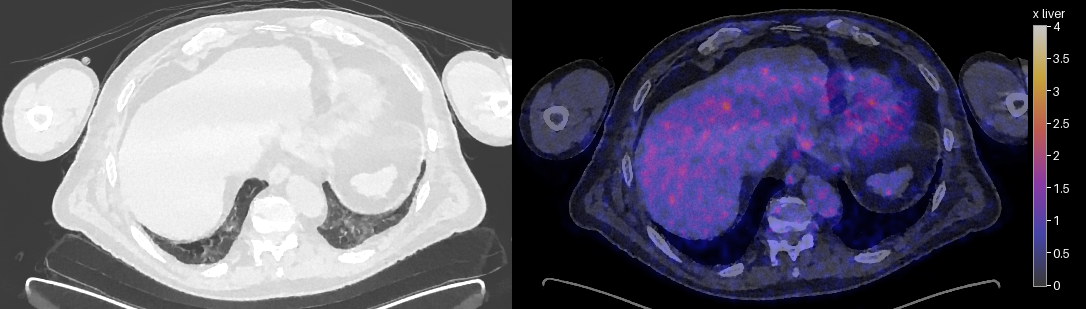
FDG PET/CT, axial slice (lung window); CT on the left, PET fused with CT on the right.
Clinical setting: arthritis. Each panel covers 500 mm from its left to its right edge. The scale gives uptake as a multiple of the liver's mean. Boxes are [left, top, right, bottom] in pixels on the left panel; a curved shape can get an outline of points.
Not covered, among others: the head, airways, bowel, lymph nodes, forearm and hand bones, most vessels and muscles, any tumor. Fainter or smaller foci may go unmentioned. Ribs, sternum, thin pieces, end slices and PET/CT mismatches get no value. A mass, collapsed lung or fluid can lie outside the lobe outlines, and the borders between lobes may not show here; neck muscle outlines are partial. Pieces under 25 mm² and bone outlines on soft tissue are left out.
Level of the lung bases and upper abdomen.
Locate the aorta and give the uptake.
At [285, 176, 324, 216]; mean uptake 0.8 times the liver's.
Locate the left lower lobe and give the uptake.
Outline 424,162 426,169 412,206 395,226 350,249 333,247 319,232 318,225 327,213 322,184 327,185 344,210 359,216 377,216 397,211 407,201 418,183; mean uptake 0.3 times the liver's.
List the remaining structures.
Inferior vena cava: [224, 141, 261, 173]; mean uptake 0.9 times the liver's
Sternum: [266, 25, 283, 30]
Left ribs: [403, 66, 422, 91] and [428, 129, 436, 151] and [415, 183, 428, 211] and [338, 251, 371, 262]
Right deep back muscles: [223, 255, 273, 285]; mean uptake 0.2 times the liver's
Vertebrae (parts of three levels): [252, 214, 296, 233] and [286, 235, 296, 239] and [254, 239, 296, 265] and [277, 268, 282, 276]
Right humerus: [27, 105, 51, 130]; mean uptake 0.2 times the liver's
Left humerus: [490, 91, 511, 115]; mean uptake 0.2 times the liver's
Myocardium: [338, 89, 385, 134]; peak uptake 2.2 times the liver's mean
Right ribs: [117, 82, 133, 113] and [106, 157, 116, 187] and [132, 228, 165, 262] and [204, 263, 228, 274]
Liver: [118, 44, 311, 239]; here 0.9 times the whole liver's mean
Right lower lobe: outline 249,179 264,180 266,186 252,197 240,232 218,261 208,264 181,262 155,244 144,230 179,243 197,242 212,236 229,218 239,190; mean uptake 0.2 times the liver's
Left deep back muscles: [284, 248, 339, 278]; mean uptake 0.3 times the liver's
Spleen: [350, 162, 398, 198]; mean uptake 0.7 times the liver's
Right ventricle: [331, 68, 370, 94]